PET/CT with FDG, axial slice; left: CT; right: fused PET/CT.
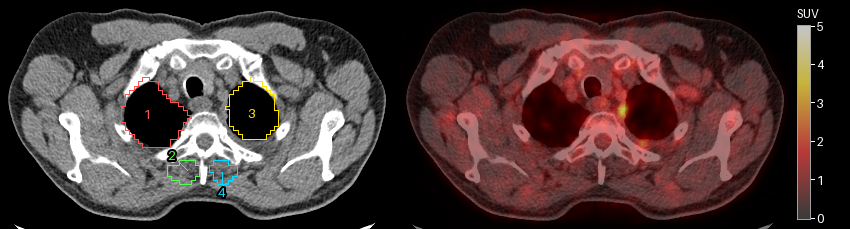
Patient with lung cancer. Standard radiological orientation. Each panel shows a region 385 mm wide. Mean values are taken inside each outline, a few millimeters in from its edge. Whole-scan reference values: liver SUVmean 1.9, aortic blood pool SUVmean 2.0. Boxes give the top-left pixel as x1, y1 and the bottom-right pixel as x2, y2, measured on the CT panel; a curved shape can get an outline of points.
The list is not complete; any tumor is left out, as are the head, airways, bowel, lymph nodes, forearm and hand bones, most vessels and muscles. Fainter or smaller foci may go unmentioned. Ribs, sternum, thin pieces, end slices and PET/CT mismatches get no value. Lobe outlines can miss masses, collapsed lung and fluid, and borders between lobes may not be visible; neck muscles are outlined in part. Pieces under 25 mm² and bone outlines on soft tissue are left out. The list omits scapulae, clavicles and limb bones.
The slice passes through the thoracic inlet.
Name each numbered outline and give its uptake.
1: right upper lobe, SUVmean about 0.6, well below the liver
2: right deep back muscles, SUVmean about 0.6
3: left upper lobe, SUVmean about 0.7, well below the liver
4: left deep back muscles, SUVmean about 0.7
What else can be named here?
Sternum: x1=172 y1=39 x2=228 y2=58
Vertebrae (parts of two levels): x1=187 y1=111 x2=221 y2=134 and outline 213,135 217,136 218,141 224,147 235,153 235,157 238,159 237,163 232,163 228,158 215,151 206,155 207,150 215,141 and x1=169 y1=136 x2=203 y2=161 and x1=201 y1=162 x2=206 y2=183; SUVmean about 1.5
Right ribs: outline 157,47 162,48 162,53 155,58 157,67 154,75 136,86 126,98 124,91 136,74 139,61 147,51 and x1=116 y1=125 x2=131 y2=140 and x1=156 y1=130 x2=188 y2=158
Left ribs: x1=239 y1=51 x2=275 y2=98 and x1=276 y1=124 x2=288 y2=138 and outline 224,129 226,135 235,144 259,155 261,158 259,160 241,158 235,150 222,140 221,132
A focus of increased uptake lies in the chest, left of the midline, next to the left upper lobe, at x1=220 y1=105 x2=229 y2=115; peak SUV 4.1 in this picture.